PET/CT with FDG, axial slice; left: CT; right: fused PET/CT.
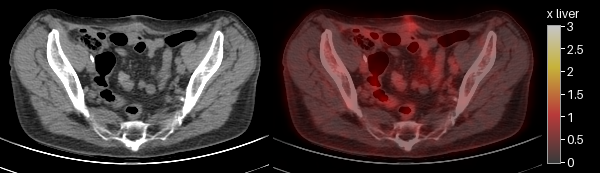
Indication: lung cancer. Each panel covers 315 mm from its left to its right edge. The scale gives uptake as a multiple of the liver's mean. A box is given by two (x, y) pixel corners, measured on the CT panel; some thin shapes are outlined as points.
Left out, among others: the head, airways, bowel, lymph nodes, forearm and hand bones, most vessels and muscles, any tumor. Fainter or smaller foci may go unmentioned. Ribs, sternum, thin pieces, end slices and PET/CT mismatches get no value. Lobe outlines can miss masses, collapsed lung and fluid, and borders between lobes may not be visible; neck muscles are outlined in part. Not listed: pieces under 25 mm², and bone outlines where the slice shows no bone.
Pelvic level.
[{"structure": "left external iliac artery", "location": "(175, 57)-(180, 63)"}, {"structure": "right external iliac artery", "location": "(90, 56)-(93, 61)"}, {"structure": "left external iliac vein", "location": "(176, 63)-(184, 73)"}, {"structure": "right external iliac vein", "location": "(87, 62)-(94, 72)"}, {"structure": "left gluteus maximus", "location": "outline (232, 93) (236, 94) (235, 101) (219, 124) (185, 139) (170, 141) (174, 133) (191, 124) (220, 99)", "uptake": "mean uptake 0.2 times the liver's"}, {"structure": "right gluteus maximus", "location": "outline (32, 95) (74, 122) (89, 128) (100, 138) (101, 143) (92, 143) (49, 129) (34, 110) (30, 101)", "uptake": "mean uptake 0.3 times the liver's"}, {"structure": "left gluteus medius", "location": "outline (238, 36) (252, 49) (253, 65) (250, 72) (233, 88) (200, 107) (200, 102) (212, 84) (237, 62)", "uptake": "mean uptake 0.3 times the liver's"}, {"structure": "right gluteus medius", "location": "outline (27, 34) (32, 36) (34, 63) (69, 101) (69, 108) (62, 108) (32, 91) (22, 80) (17, 68) (16, 53) (19, 42)", "uptake": "mean uptake 0.3 times the liver's"}, {"structure": "left gluteus minimus", "location": "outline (229, 34) (237, 36) (235, 58) (229, 68) (208, 83) (224, 57) (225, 39)", "uptake": "mean uptake 0.3 times the liver's"}, {"structure": "right gluteus minimus", "location": "outline (38, 30) (44, 33) (45, 56) (61, 86) (48, 76) (36, 58) (35, 35)", "uptake": "mean uptake 0.3 times the liver's"}, {"structure": "left iliopsoas", "location": "outline (216, 26) (218, 28) (207, 51) (195, 68) (189, 68) (180, 57) (182, 47) (188, 43) (197, 44)", "uptake": "mean uptake 0.3 times the liver's"}, {"structure": "right iliopsoas", "location": "outline (55, 22) (73, 43) (86, 50) (86, 60) (79, 69) (71, 65) (62, 50) (58, 33) (51, 25)", "uptake": "mean uptake 0.3 times the liver's"}, {"structure": "left ilium", "location": "outline (218, 31) (223, 35) (221, 61) (180, 122) (189, 81) (210, 50)", "uptake": "mean uptake 0.4 times the liver's"}, {"structure": "right ilium", "location": "outline (52, 30) (57, 32) (61, 51) (78, 79) (88, 116) (75, 107) (63, 82) (48, 62) (47, 42)", "uptake": "mean uptake 0.6 times the liver's"}, {"structure": "sacrum", "location": "outline (175, 117) (178, 121) (164, 139) (146, 140) (135, 150) (119, 139) (103, 138) (94, 129) (96, 124) (116, 134) (123, 123) (137, 121) (146, 124) (145, 133) (153, 136) (161, 131) (167, 121)", "uptake": "mean uptake 0.4 times the liver's"}]